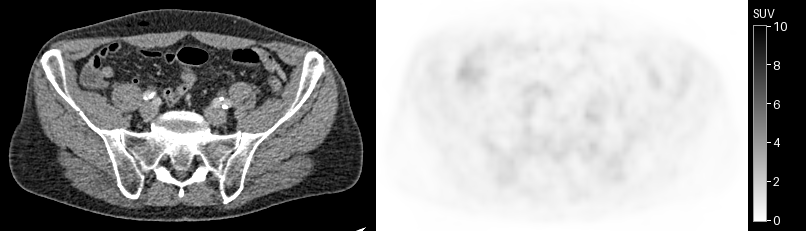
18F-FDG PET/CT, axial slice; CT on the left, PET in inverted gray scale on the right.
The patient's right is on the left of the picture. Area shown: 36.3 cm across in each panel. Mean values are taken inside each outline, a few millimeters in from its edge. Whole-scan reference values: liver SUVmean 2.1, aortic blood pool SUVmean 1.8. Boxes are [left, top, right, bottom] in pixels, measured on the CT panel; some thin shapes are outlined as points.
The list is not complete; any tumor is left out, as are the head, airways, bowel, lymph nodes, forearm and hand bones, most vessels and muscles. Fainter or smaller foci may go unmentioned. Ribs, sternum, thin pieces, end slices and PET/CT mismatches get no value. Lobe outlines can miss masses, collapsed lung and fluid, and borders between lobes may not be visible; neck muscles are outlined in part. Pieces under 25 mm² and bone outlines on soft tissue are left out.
The slice passes through the pelvis.
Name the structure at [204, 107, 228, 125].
Left iliac vein, SUVmean about 1.8, similar to the liver.
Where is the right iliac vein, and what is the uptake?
At [139, 101, 157, 119]; SUVmean about 1.4, below the liver.
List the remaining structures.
Right gluteus minimus: [50, 87, 64, 105]
Right deep back muscles: [144, 180, 175, 205]; SUVmean about 0.8
Vertebra: [164, 111, 201, 120]
Left iliopsoas: [229, 67, 302, 130]; SUVmean about 0.8
Right ilium: outline 50,49 60,51 69,94 81,110 104,129 120,129 118,139 143,177 140,193 134,199 118,187 104,140 50,82 41,60; SUVmean about 1.1
Left gluteus maximus: [244, 157, 312, 199]; SUVmean about 0.5
Left gluteus medius: outline 326,80 334,86 335,106 323,136 309,147 281,157 265,170 252,173 250,168 259,149 270,137 309,110; SUVmean about 0.6
Right gluteus maximus: [56, 152, 117, 202]; SUVmean about 0.6
Right iliopsoas: [67, 71, 140, 126]; SUVmean about 0.7
Left deep back muscles: [187, 183, 215, 205]; SUVmean about 0.8
Left iliac artery: [219, 98, 231, 108]
Right gluteus medius: outline 38,80 48,86 52,96 81,130 105,149 109,160 106,170 62,147 45,133 36,106; SUVmean about 0.6
Left ilium: outline 309,51 322,57 323,66 311,93 288,119 257,144 243,178 243,187 237,196 224,202 219,180 226,170 227,161 238,150 241,135 265,131 286,113 298,96 304,57; SUVmean about 1.1
Sacrum: [119, 126, 240, 196]; SUVmean about 1.2
Right iliac artery: [142, 91, 152, 100]